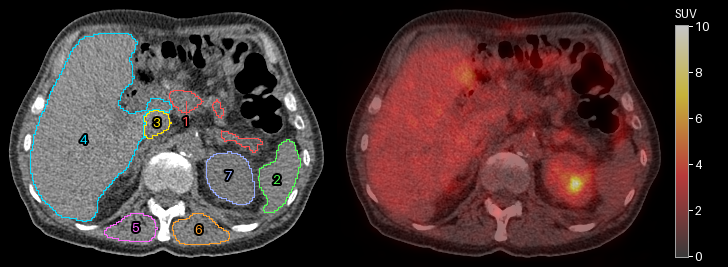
FDG PET/CT, axial slice; CT on the left, PET fused with CT on the right.
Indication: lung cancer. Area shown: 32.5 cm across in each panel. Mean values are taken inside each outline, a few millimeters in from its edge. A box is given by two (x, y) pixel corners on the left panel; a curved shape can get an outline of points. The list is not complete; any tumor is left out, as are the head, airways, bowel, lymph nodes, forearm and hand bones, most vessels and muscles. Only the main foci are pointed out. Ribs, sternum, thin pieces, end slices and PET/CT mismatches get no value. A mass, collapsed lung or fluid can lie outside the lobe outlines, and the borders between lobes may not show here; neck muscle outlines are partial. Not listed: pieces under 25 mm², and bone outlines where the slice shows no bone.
The slice passes through the abdomen.
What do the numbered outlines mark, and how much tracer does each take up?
1: pancreas, SUVmean 1.9, below the liver
2: spleen, SUVmean 1.7, below the liver
3: inferior vena cava, SUVmean 2.3, below the liver
4: liver, SUVmean 2.8
5: right deep back muscles, SUVmean 1.0
6: left deep back muscles, SUVmean 1.0
7: left kidney, SUVmean 3.9, above the liver
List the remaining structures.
Left adrenal gland: (215, 130)-(223, 143)
Right adrenal gland: (129, 139)-(152, 177)
Aorta: (176, 131)-(201, 155); SUVmean 2.0, below the liver
Portal and splenic vein: (215, 118)-(221, 124)
Vertebrae (parts of two levels): (150, 153)-(189, 167) and (149, 198)-(154, 207) and (178, 201)-(185, 215) and (153, 205)-(178, 240); SUVmean 1.8
Right ribs: (32, 98)-(43, 112) and (24, 134)-(31, 149) and (30, 184)-(40, 201) and (75, 224)-(95, 229)
Left ribs: (286, 94)-(295, 109) and (295, 116)-(303, 127) and (304, 150)-(309, 163) and (289, 190)-(297, 203) and (233, 224)-(257, 230)
Increased uptake in or close to the left kidney lies at (223, 172)-(253, 195); peak SUV 9.4 in this picture.